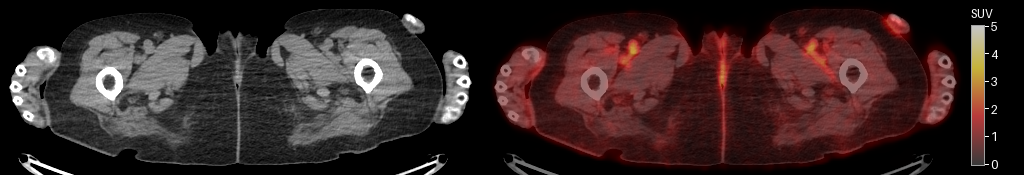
FDG PET/CT, axial slice; left: CT; right: fused PET/CT.
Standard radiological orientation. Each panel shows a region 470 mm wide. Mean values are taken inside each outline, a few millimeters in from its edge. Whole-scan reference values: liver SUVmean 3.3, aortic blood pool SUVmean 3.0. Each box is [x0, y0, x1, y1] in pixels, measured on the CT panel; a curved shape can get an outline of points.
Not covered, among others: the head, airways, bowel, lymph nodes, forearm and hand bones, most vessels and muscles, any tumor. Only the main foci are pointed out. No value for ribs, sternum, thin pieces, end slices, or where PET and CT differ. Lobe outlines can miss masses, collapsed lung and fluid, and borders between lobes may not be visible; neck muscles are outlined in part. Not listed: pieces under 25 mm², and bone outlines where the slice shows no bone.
Upper thighs.
Left gluteus maximus [297, 101, 370, 141]: mean SUV 0.8. Right gluteus maximus [111, 109, 160, 134]: mean SUV 0.8. Left femur [354, 58, 382, 92]: mean SUV 0.6. The right femur is at [95, 67, 122, 100], mean SUV 0.6.